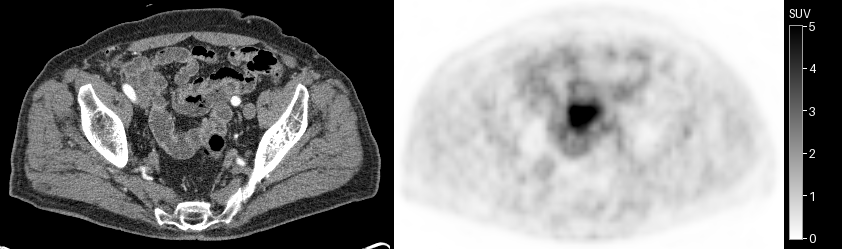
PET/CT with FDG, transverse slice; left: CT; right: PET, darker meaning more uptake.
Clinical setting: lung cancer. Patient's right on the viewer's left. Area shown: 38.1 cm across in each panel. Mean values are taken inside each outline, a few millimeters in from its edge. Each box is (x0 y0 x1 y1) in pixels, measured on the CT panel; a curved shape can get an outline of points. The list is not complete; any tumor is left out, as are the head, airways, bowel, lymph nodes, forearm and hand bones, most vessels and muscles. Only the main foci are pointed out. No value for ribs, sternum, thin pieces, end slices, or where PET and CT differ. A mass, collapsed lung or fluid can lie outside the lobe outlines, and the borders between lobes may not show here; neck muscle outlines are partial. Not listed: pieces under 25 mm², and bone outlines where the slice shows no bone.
Pelvis.
| Structure | Location | Uptake |
|---|---|---|
| left iliac artery | (233 97 240 104) | - |
| right external iliac artery | (123 83 135 101) | - |
| left external iliac vein | (243 103 255 118) | - |
| right iliac vein | (138 93 148 107) | - |
| left gluteus maximus | outline 324,171 346,171 348,178 332,189 281,202 243,221 238,219 247,206 280,183 | SUVmean 0.8 |
| right gluteus maximus | outline 32,163 43,163 67,173 103,180 142,205 151,214 152,221 140,221 83,199 41,190 30,176 | SUVmean 0.7 |
| left gluteus medius | outline 333,94 345,100 351,114 359,149 356,162 306,168 275,178 301,149 326,132 | SUVmean 0.8 |
| right gluteus medius | (29 99 85 168) and (90 166 103 175) | SUVmean 0.8 |
| left gluteus minimus | outline 317,89 325,89 331,94 322,128 302,148 289,155 287,151 312,121 312,96 | SUVmean 0.7 |
| right gluteus minimus | outline 58,91 68,94 75,125 98,156 86,152 67,138 53,110 | SUVmean 0.8 |
| left iliopsoas | outline 303,71 311,78 309,81 294,88 288,104 271,124 260,122 255,105 258,97 264,91 280,88 | SUVmean 0.7 |
| right iliopsoas | outline 76,73 98,77 122,94 128,103 128,116 118,118 91,85 75,82 73,76 | SUVmean 0.7 |
| left ilium | outline 298,85 305,86 308,91 305,130 268,175 255,182 251,195 244,199 243,191 252,176 261,139 289,107 | SUVmean 1.1 |
| right ilium | (78 85 128 167) | SUVmean 1.1 |
| sacrum | (155 188 243 229) | SUVmean 0.9 |
Further areas of uptake in the abdomen or pelvis: (174 104 204 129); peak above SUV 5, the top of the scale.